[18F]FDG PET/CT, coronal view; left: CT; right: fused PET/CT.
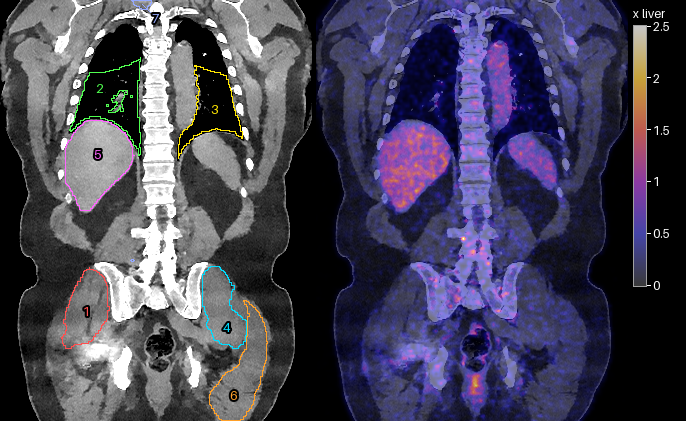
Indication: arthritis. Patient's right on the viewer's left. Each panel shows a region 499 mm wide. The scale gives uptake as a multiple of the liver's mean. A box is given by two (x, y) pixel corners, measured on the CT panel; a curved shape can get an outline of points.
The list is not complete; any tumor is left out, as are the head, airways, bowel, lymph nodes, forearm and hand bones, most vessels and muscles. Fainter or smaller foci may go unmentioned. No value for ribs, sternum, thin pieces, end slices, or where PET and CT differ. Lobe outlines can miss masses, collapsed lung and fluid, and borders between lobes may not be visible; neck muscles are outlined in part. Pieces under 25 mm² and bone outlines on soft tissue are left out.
The plane lies in the back part of the trunk.
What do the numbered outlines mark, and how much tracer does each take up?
1: right gluteus medius, mean uptake 0.2 times the liver's
2: right lower lobe, mean uptake 0.2 times the liver's
3: left lower lobe, mean uptake 0.3 times the liver's
4: left gluteus medius, mean uptake 0.2 times the liver's
5: liver, mean uptake on this slice 1.0 times the whole liver's mean
6: left gluteus maximus, mean uptake 0.2 times the liver's
7: right deep back muscles
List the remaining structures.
Left upper lobe: (175, 19)-(226, 74); mean uptake 0.3 times the liver's
Right upper lobe: (88, 24)-(141, 71); mean uptake 0.2 times the liver's
Spleen: (192, 132)-(239, 188); mean uptake 0.7 times the liver's
Aorta: (170, 42)-(195, 128); mean uptake 0.8 times the liver's
Left deep back muscles: (181, 245)-(196, 261) and (161, 0)-(180, 8)
Right gluteus maximus: (56, 357)-(99, 420) and (49, 314)-(65, 343); mean uptake 0.2 times the liver's
Left psoas: (176, 189)-(187, 213)
Right psoas: (132, 186)-(142, 221)
Left ilium: (183, 262)-(206, 318); mean uptake 0.5 times the liver's
Left hip bone: (186, 347)-(199, 386); mean uptake 0.3 times the liver's
Right ilium: (94, 262)-(129, 321); mean uptake 0.5 times the liver's
Right hip bone: (100, 345)-(131, 389); mean uptake 0.4 times the liver's
Sacrum: (124, 276)-(168, 316) and (165, 279)-(187, 315); mean uptake 0.6 times the liver's
Left scapula: outline (224, 0) (242, 0) (239, 4) (239, 9) (247, 20) (249, 34) (256, 37) (261, 46) (259, 56) (255, 55) (250, 48) (247, 24) (243, 15) (228, 0); mean uptake 0.6 times the liver's
Right scapula: outline (73, 0) (76, 0) (79, 4) (82, 5) (83, 4) (89, 4) (90, 2) (96, 0) (100, 0) (96, 0) (93, 3) (90, 4) (84, 4) (81, 8) (79, 8) (75, 12) (75, 14) (72, 16) (72, 18) (70, 20) (69, 33) (67, 37) (66, 44) (64, 46) (64, 49) (62, 50) (61, 53) (58, 53) (54, 49) (55, 42) (58, 38) (58, 35) (64, 35) (65, 32) (69, 28) (70, 17) (74, 13) (76, 9) (76, 5); mean uptake 0.4 times the liver's
Vertebrae (parts of 17 levels): (150, 2)-(162, 13) and (158, 6)-(177, 24) and (135, 9)-(154, 24) and (146, 24)-(152, 33) and (162, 24)-(168, 38) and (146, 40)-(167, 54) and (143, 55)-(166, 69) and (144, 70)-(165, 83) and (143, 85)-(167, 96) and (143, 97)-(168, 111) and (143, 112)-(170, 126) and (144, 129)-(172, 143) and (143, 145)-(172, 160) and (143, 164)-(174, 180) and (143, 184)-(173, 203) and (166, 204)-(174, 216) and (147, 205)-(156, 218) and (131, 221)-(159, 250) and (164, 225)-(181, 250) and (143, 240)-(176, 273) and outline (144, 259) (146, 269) (154, 271) (149, 279) (142, 275) (133, 274) (129, 269) (138, 270) (140, 268) (140, 262) and (159, 262)-(175, 280); mean uptake 0.6 times the liver's
Right ribs: (113, 10)-(135, 19) and (138, 26)-(144, 33) and (94, 29)-(104, 38) and (144, 37)-(148, 46) and (85, 47)-(93, 55) and (143, 52)-(146, 56) and (79, 64)-(86, 73) and (73, 80)-(79, 89) and (70, 96)-(78, 104) and (66, 114)-(73, 124) and (61, 139)-(65, 149) and (58, 170)-(62, 179) and (65, 194)-(70, 201)
Left ribs: (178, 7)-(196, 13) and (206, 19)-(215, 25) and (169, 24)-(176, 30) and (216, 34)-(225, 41) and (167, 37)-(171, 46) and (222, 50)-(229, 58) and (228, 66)-(234, 75) and (233, 85)-(240, 94) and (236, 104)-(242, 115) and (242, 127)-(248, 138) and (247, 159)-(252, 170) and (241, 187)-(246, 196)